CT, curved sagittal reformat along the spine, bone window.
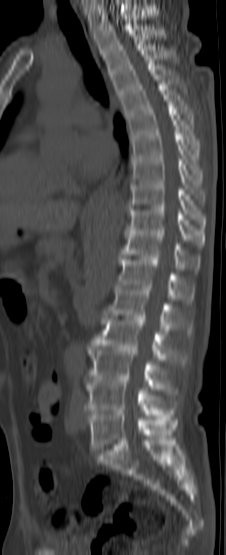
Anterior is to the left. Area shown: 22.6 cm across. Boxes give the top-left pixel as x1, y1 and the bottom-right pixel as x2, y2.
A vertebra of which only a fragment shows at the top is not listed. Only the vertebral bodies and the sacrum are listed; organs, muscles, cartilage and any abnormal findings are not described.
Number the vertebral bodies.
C7 at x1=83 y1=0 x2=102 y2=10 (cut by the top edge). T1: x1=89 y1=13 x2=108 y2=29. T2 at x1=96 y1=30 x2=116 y2=50. The T3 vertebra is at x1=105 y1=49 x2=128 y2=71. T4 at x1=112 y1=70 x2=138 y2=94. T5: x1=122 y1=90 x2=148 y2=114. The T6 vertebra is at x1=128 y1=110 x2=157 y2=134. T7: x1=132 y1=135 x2=162 y2=159. The T8 vertebra is at x1=133 y1=163 x2=164 y2=181. The T9 vertebra is at x1=132 y1=185 x2=164 y2=209. The T10 vertebra is at x1=130 y1=210 x2=163 y2=234. T11 at x1=125 y1=239 x2=158 y2=259. T12: x1=121 y1=260 x2=155 y2=286. L1 at x1=112 y1=290 x2=148 y2=319. The L2 vertebra is at x1=101 y1=320 x2=141 y2=349. L3: x1=94 y1=350 x2=132 y2=379. L4 at x1=90 y1=380 x2=125 y2=409. L5: x1=90 y1=413 x2=123 y2=446. Sacrum and coccyx at x1=98 y1=435 x2=203 y2=544.